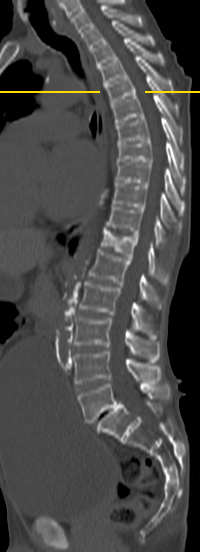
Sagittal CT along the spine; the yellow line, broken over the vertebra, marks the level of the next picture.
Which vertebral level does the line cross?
The line crosses the T5 vertebral body.
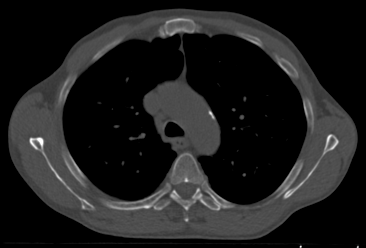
Axial CT, bone window.
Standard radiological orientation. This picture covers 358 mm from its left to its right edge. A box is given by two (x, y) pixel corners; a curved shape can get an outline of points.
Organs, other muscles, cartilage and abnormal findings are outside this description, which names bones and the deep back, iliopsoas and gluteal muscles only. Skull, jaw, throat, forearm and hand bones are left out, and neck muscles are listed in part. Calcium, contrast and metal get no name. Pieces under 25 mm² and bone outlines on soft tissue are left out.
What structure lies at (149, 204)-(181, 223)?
Right deep back muscles.
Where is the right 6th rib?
Outline (167, 182) (170, 189) (148, 208) (120, 209) (112, 208) (105, 203) (144, 200) (162, 190).
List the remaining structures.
Sternum: (160, 17)-(196, 36)
Right scapula: outline (31, 137) (43, 139) (43, 150) (53, 168) (77, 195) (92, 205) (93, 209) (82, 208) (78, 198) (57, 178) (44, 156) (30, 144)
Part of T6: (192, 189)-(219, 209) and (154, 200)-(168, 209) and (171, 190)-(179, 197)
Left 3rd rib: (239, 33)-(262, 48)
Left 6th rib: outline (299, 161) (302, 163) (301, 168) (295, 179) (274, 199) (272, 193) (282, 185) (292, 167) and (202, 180)-(234, 208)
Left deep back muscles: (191, 206)-(221, 223)
T5 vertebra: (171, 152)-(202, 183) and (171, 195)-(194, 209)
Right 3rd rib: (91, 39)-(119, 62)
Right 4th rib: (58, 76)-(74, 105)
Left 5th rib: (303, 99)-(313, 132)
Left scapula: outline (329, 134) (337, 138) (336, 146) (325, 153) (308, 178) (284, 198) (284, 193) (299, 183) (319, 159)
Right 5th rib: (63, 153)-(85, 186)
Left 4th rib: (277, 56)-(298, 77)